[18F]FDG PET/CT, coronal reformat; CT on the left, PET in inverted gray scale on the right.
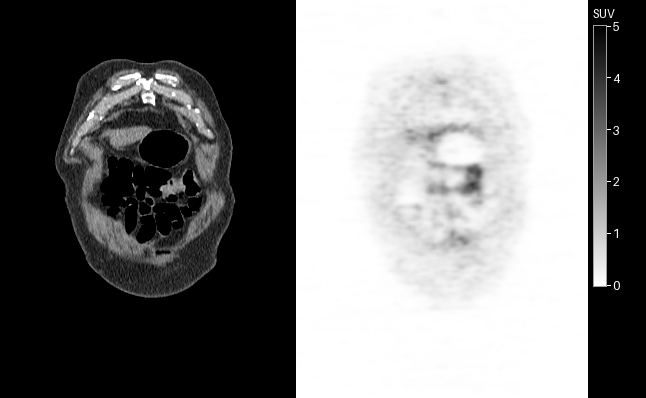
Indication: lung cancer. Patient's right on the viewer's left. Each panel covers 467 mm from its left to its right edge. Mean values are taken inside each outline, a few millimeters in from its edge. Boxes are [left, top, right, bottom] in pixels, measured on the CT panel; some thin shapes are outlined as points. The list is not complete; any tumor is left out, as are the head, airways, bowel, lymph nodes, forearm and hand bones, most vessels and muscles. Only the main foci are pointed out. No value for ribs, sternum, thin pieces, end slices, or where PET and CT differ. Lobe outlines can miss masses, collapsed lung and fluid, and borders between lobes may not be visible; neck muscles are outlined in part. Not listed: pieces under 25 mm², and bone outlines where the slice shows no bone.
The plane lies in the front part of the trunk.
| Structure | Location | Uptake |
|---|---|---|
| liver | [100, 126, 151, 147] | SUVmean 1.8 |
| stomach | [137, 131, 191, 166] | SUVmean 0.2 |
| sternum | [139, 75, 154, 98] | - |